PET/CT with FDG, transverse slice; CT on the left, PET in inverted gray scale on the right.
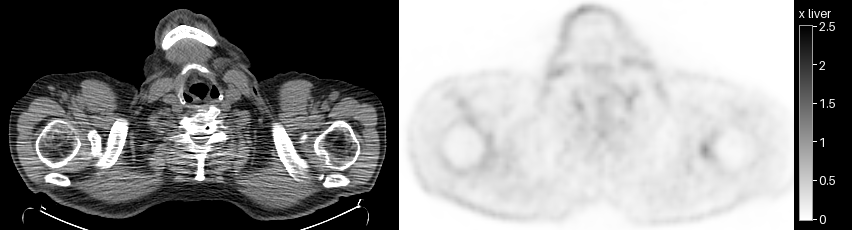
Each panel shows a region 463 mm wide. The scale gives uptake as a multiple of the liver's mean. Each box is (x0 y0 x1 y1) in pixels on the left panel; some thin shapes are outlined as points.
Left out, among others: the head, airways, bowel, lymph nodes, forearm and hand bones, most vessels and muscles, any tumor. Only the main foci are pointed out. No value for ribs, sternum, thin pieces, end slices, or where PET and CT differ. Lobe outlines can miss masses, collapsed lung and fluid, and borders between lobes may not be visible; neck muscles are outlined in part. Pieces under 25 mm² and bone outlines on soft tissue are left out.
Level of the lower cervical spine.
Outlined structures:
Left deep back muscles (part): (208 146 229 176); mean uptake 0.3 times the liver's
Right deep back muscles (part): (167 149 192 174); mean uptake 0.2 times the liver's
Left clavicle: (274 128 314 178); mean uptake 0.3 times the liver's
Right clavicle: (91 122 125 172); mean uptake 0.4 times the liver's
Left humerus: (315 120 359 170); mean uptake 0.1 times the liver's
Right humerus: (36 120 80 168); mean uptake 0.2 times the liver's
Left scapula: (319 162 348 186); mean uptake 0.3 times the liver's
Right scapula: (74 131 102 162) and (45 169 69 185); mean uptake 0.3 times the liver's
Cervical vertebrae (parts of two levels): (181 107 220 132) and outline 187,129 193,132 187,134 191,141 200,146 214,134 223,133 226,137 219,138 204,157 201,180 195,178 199,162 193,151 170,139 179,134 187,134; mean uptake 0.5 times the liver's